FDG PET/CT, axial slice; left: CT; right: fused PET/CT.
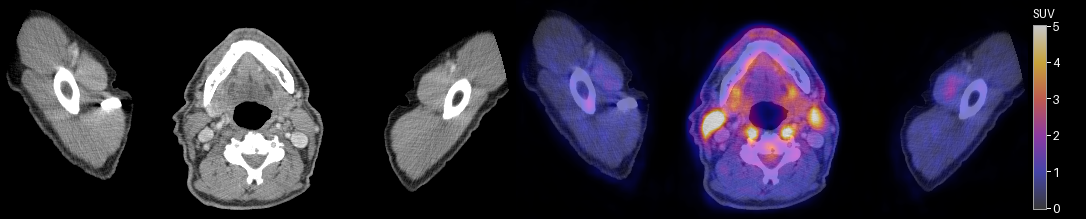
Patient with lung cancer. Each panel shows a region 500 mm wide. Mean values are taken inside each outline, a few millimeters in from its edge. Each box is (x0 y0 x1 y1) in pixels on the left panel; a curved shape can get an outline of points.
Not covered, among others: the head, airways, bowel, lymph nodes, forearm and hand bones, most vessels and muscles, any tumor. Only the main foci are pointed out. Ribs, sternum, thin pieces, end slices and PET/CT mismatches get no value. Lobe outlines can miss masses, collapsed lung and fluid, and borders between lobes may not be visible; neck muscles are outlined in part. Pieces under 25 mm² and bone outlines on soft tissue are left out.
Level of the middle cervical spine.
Outlined structures:
- Left humerus: (443 79 470 119); SUVmean 0.9
- Right humerus: (54 67 79 114); SUVmean 1.1
- Cervical vertebra: (224 133 283 183); SUVmean 2.3
A focus of increased uptake lies at the level of the middle of the neck, far right of the midline, at (185 108 211 140); peak above SUV 5, the top of the scale. Focal uptake at the level of the middle of the neck, right of the midline, next to the spine, at (227 123 242 140): peak above SUV 5, the top of the scale. Focal uptake at the level of the middle of the neck, left of the midline, next to the spine, at (263 123 282 140): peak above SUV 5, the top of the scale. There is a focus of increased uptake at the level of the middle of the neck, far left of the midline (peak above SUV 5, the top of the scale), at (291 104 307 128). A focus of increased uptake lies at the level of the middle of the neck, left of the midline, in front of the spine, at (266 84 281 105); peak SUV 4.1 in this picture. A focus of increased uptake lies at the level of the middle of the neck, right of the midline, in front of the spine, at (212 86 225 110); peak SUV 3.8 in this picture.